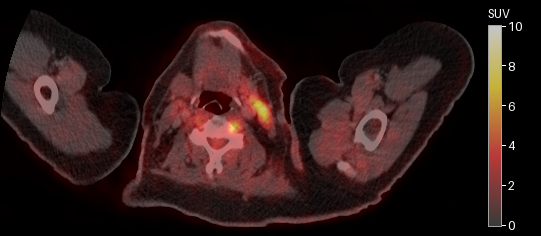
FDG PET/CT, axial slice; PET fused with CT.
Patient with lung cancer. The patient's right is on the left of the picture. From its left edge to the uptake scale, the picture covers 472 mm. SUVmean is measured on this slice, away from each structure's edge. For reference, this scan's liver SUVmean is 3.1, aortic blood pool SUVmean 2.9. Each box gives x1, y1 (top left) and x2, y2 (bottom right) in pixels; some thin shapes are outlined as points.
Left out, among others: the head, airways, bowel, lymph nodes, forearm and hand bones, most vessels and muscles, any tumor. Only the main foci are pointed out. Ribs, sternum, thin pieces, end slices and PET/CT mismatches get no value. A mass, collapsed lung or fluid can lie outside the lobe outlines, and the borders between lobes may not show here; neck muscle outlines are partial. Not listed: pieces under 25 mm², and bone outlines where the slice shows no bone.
The slice passes through the middle of the neck.
On this slice:
- Left humerus: x1=354 y1=109 x2=386 y2=151; mean SUV 0.9
- Right humerus: x1=34 y1=75 x2=57 y2=113; mean SUV 1.1
- Left scapula: x1=338 y1=162 x2=354 y2=175
- Cervical vertebrae (parts of two levels): x1=214 y1=116 x2=220 y2=120 and x1=191 y1=121 x2=242 y2=172
Focal uptake in the middle of the neck, far left of the midline, at x1=249 y1=96 x2=269 y2=122: SUV up to 8.2 here. A focus of increased uptake lies in the middle of the neck, left of the midline, next to the spine, at x1=229 y1=121 x2=239 y2=132; SUV up to 6.6 here. Uptake next to a vertebra can come from degenerative change or muscle, though infection, inflammation or a tumor can look alike.